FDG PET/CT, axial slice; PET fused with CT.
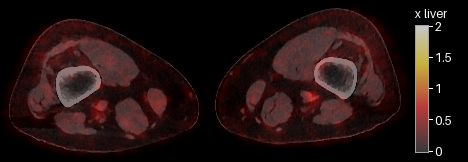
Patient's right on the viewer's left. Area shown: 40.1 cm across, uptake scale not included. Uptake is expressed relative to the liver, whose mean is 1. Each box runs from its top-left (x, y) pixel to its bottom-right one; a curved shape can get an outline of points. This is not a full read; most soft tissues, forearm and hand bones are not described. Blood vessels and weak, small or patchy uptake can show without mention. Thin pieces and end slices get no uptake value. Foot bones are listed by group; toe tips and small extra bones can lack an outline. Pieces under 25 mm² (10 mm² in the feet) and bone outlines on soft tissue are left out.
The slice passes through the thighs.
Left femur (313, 56) to (357, 98): mean uptake 0.1 times the liver's. Right femur (55, 65) to (100, 105): mean uptake 0.1 times the liver's.